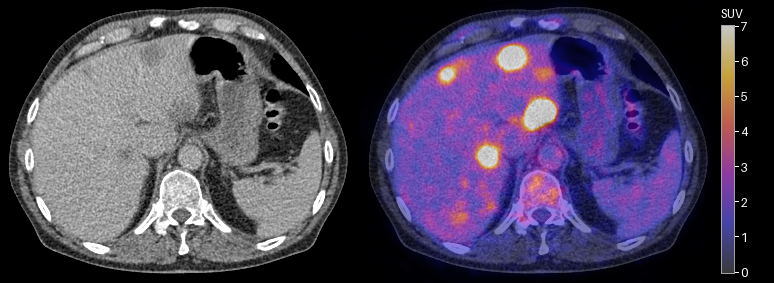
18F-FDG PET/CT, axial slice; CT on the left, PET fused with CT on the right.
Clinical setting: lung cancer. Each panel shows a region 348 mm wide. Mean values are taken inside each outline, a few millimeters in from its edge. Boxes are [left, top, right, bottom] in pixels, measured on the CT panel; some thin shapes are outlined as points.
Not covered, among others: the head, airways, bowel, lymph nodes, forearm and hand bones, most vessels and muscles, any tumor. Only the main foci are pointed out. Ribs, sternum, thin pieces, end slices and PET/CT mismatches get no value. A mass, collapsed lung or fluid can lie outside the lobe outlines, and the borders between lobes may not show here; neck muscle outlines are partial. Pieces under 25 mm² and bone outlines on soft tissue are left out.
Lower chest and upper abdomen.
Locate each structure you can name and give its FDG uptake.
The liver is at [33, 33, 201, 242], SUVmean 2.0. The left upper lobe is at outline 275,55 283,58 284,62 291,67 304,87 304,91 288,80 282,79 273,69. The spleen is at [232, 133, 321, 237], SUVmean 2.0. The stomach is at [190, 35, 261, 166], SUVmean 1.5; in or next to it: peak SUV 4.9 in this picture. The aorta is at [178, 144, 203, 169], SUVmean 2.1. The inferior vena cava is at [141, 138, 164, 156], SUVmean 2.0. The portal and splenic vein is at [262, 163, 281, 172]. Left deep back muscles, [188, 230, 247, 259], SUVmean 0.7. The right deep back muscles are at [121, 232, 177, 259], SUVmean 0.8. The vertebrae (parts of two levels) are at [154, 171, 205, 233] and [179, 232, 187, 254], SUVmean 2.8 away from the foci. Right ribs: [27, 100, 37, 122] and [25, 149, 32, 169] and [38, 198, 50, 220] and [135, 207, 157, 233] and [84, 243, 109, 253]. Left ribs at [307, 86, 321, 109] and [325, 141, 332, 162] and [313, 192, 323, 214] and [205, 205, 230, 232] and [256, 237, 283, 249].
There is a focus of increased uptake in the spine (peak SUV 4.7 in this picture), at [170, 176, 180, 188]. A focus of increased uptake lies in the spine, at [191, 189, 196, 202]; peak SUV 4.4 in this picture.
There is also increased uptake at [160, 96, 197, 131], [135, 44, 169, 72], [115, 142, 140, 168], [78, 61, 102, 84] and [96, 213, 105, 220] (brightest of these: peak above SUV 7, the top of the scale).